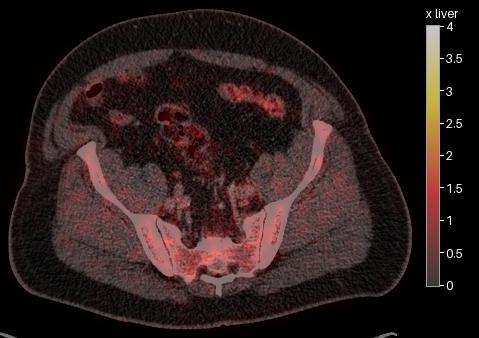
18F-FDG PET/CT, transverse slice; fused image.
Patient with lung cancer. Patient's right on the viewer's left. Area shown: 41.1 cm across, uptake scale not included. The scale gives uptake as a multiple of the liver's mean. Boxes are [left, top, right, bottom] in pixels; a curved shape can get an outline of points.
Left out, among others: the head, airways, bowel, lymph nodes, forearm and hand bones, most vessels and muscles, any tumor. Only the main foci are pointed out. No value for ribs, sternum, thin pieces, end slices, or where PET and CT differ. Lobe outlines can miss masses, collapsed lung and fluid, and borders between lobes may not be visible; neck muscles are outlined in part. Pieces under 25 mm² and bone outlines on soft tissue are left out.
Pelvis.
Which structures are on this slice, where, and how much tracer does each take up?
Structures:
Left iliac artery: [244, 186, 254, 194]
Right iliac artery: [165, 197, 174, 208]
Left iliac vein: [233, 188, 248, 199]
Right iliac vein: [175, 186, 181, 200]
Left paraspinal muscles: [230, 280, 246, 290]
Right paraspinal muscles: [189, 280, 214, 294]; about 0.2 x liver
Left gluteus maximus: outline 359,212 366,214 369,224 368,243 361,256 274,290 264,287 264,278 270,272 285,265 299,252 331,237; about 0.2 x liver
Right gluteus maximus: outline 56,232 105,257 164,278 177,289 178,296 175,299 147,296 73,267 56,248; about 0.2 x liver
Left gluteus medius: [290, 141, 357, 245]; about 0.3 x liver
Right gluteus medius: [56, 178, 141, 256]; about 0.3 x liver
Right gluteus minimus: outline 78,163 83,164 86,169 92,187 117,211 96,202 85,193 76,170
Left iliopsoas muscle: [250, 123, 315, 199]; about 0.3 x liver
Right iliopsoas muscle: [99, 151, 164, 211]; about 0.3 x liver
Left iliac bone: outline 315,120 331,126 323,143 320,167 292,200 277,251 271,262 261,268 259,251 265,222 262,211 267,204 291,191 309,168 316,147; about 0.7 x liver
Right iliac bone: outline 90,141 95,143 95,156 109,188 133,211 154,215 155,228 171,261 171,274 162,273 147,256 129,215 96,190 87,163 78,154 79,149; about 0.7 x liver
Sacrum: [158, 212, 263, 294]; about 0.9 x liver